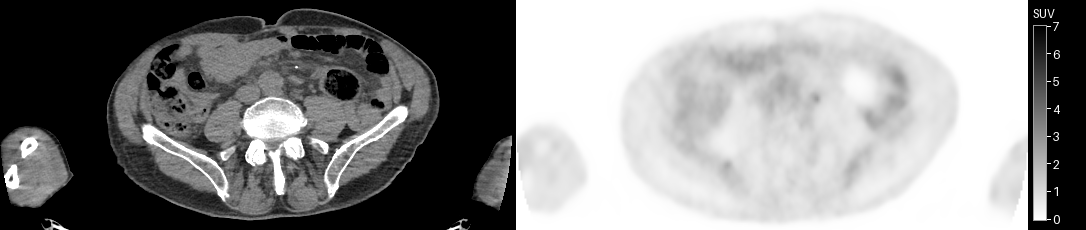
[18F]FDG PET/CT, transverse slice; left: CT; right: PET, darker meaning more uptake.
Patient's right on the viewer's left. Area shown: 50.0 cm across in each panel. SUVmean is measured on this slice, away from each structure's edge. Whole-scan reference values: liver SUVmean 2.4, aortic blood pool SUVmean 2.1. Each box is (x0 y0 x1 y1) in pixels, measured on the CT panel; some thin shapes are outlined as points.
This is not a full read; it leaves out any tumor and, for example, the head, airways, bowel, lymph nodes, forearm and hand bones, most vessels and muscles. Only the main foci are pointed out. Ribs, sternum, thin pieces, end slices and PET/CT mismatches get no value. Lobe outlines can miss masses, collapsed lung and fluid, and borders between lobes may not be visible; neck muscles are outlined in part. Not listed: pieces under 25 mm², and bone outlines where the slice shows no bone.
Level of the iliac crests.
The aorta is at (268 74 279 87). Inferior vena cava: (244 86 256 90). The left deep back muscles are at (285 164 323 208), SUVmean 1.0. The right deep back muscles are at (229 164 271 211), SUVmean 0.9. The left gluteus medius is at (343 131 398 180), SUVmean 0.8. Right gluteus medius, (149 149 208 190), SUVmean 0.8. Left psoas (305 97 343 136): SUVmean 0.7. The right psoas is at (205 101 240 143), SUVmean 0.6. Left ilium, outline 399,106 406,108 404,119 354,153 330,196 325,172 337,150 368,132, SUVmean 1.5. Right ilium, outline 145,125 214,161 225,177 227,195 223,199 220,197 212,182 188,161 148,142 143,136, SUVmean 1.5. Vertebrae (parts of two levels) (243 98 304 136) and (285 138 304 157) and (311 139 327 153) and (245 140 263 162) and (285 145 296 157) and (252 147 265 163) and (221 148 234 159) and (273 152 284 193): SUVmean 1.4.